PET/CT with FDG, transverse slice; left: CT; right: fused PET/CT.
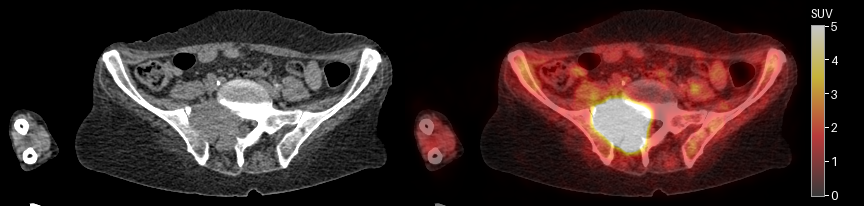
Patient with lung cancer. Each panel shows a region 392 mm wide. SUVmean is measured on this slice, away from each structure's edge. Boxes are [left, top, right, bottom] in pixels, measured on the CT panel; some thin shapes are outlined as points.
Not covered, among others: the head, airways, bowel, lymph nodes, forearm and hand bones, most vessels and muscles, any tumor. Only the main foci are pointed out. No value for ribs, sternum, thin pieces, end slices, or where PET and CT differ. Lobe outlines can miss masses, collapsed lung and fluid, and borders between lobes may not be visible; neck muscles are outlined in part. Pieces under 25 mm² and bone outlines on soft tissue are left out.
Pelvis.
Right iliac artery at [206, 73, 216, 80]. Left iliac vein: [260, 81, 279, 98]. The right iliac vein is at [205, 79, 216, 90]. The left deep back muscles are at [246, 144, 274, 172], SUVmean 1.3. Right deep back muscles [211, 139, 234, 172]: SUVmean 1.3. The left gluteus maximus is at [303, 145, 321, 157]. Right gluteus maximus, [154, 136, 184, 157], SUVmean 0.8. Left gluteus medius outline 375,76 381,78 376,97 324,140 308,144 315,131 350,104: SUVmean 1.3. Right gluteus medius outline 108,82 138,107 170,125 181,141 177,143 117,103 106,90: SUVmean 1.0. Left psoas [282, 78, 307, 100]: SUVmean 2.3. Left iliacus: outline 352,78 350,87 341,100 324,109 306,109 309,102 341,93. The right iliopsoas is at [140, 82, 202, 109], SUVmean 2.2. Left ilium, outline 366,47 379,54 370,80 350,101 315,127 283,167 278,160 277,145 297,126 305,111 321,113 345,97 357,77, SUVmean 2.1. The right ilium is at outline 111,50 119,54 128,80 141,98 160,110 184,111 188,126 207,142 208,155 204,164 195,160 185,139 168,121 118,86 103,60 103,54, SUVmean 2.2. Sacrum outline 222,98 268,101 275,110 299,110 301,117 297,123 285,123 271,134 263,130 257,140 244,148 238,161 237,138 244,139 253,131 258,124 256,120 242,118 234,112 213,114 205,116 208,123 204,127 195,127 191,123 195,115 186,113 186,108 199,100 219,101: SUVmean 1.5 outside the focus.
Increased uptake at the edge of the sacrum covers [187, 98, 245, 152] (peak above SUV 5, the top of the scale).